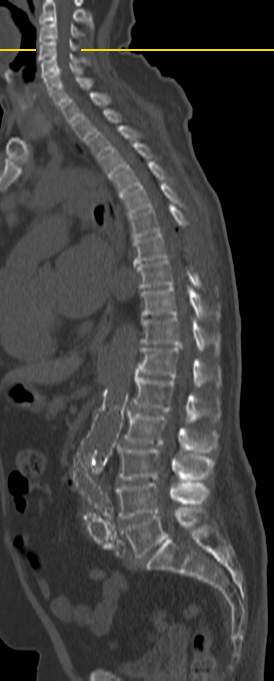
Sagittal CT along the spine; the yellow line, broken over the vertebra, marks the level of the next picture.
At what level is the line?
The slice is at C4.
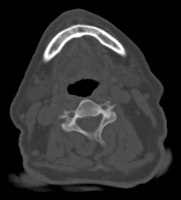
Transverse CT slice, bone window.
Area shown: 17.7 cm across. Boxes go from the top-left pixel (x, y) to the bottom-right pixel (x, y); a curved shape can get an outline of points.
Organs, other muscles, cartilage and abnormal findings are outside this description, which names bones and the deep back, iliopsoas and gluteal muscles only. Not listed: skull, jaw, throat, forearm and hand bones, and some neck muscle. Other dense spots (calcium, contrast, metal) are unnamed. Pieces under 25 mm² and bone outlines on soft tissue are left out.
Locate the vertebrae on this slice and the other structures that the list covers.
C4 vertebra: (60, 99) to (115, 144)